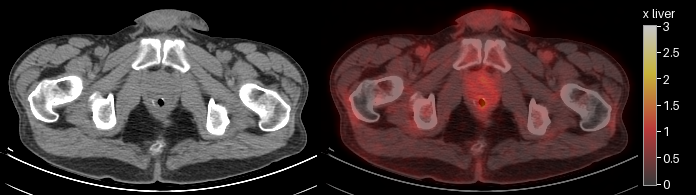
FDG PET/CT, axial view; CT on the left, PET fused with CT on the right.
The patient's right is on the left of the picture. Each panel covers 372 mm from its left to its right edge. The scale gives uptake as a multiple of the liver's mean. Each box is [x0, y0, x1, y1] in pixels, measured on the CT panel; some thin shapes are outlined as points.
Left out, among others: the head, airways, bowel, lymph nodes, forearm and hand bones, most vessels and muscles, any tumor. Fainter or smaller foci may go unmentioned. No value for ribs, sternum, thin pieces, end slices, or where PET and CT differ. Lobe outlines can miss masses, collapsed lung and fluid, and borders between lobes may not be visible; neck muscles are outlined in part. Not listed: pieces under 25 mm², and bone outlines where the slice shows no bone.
The slice passes through the pelvis.
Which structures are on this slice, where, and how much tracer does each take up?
Outlined structures:
Left femoral artery: [224, 52, 230, 58]
Right femoral artery: [95, 47, 101, 53]
Left gluteus maximus: [170, 135, 283, 167]; mean uptake 0.3 times the liver's
Right gluteus maximus: [34, 126, 142, 165]; mean uptake 0.3 times the liver's
Left iliopsoas: [234, 61, 256, 78]; mean uptake 0.3 times the liver's
Right iliopsoas: [68, 55, 90, 70]; mean uptake 0.4 times the liver's
Left pubic bone: [162, 40, 189, 71]; mean uptake 0.6 times the liver's
Left ischium: [206, 99, 228, 134]; mean uptake 0.4 times the liver's
Right ischium: [91, 94, 115, 129]; mean uptake 0.5 times the liver's
Right pubic bone: [132, 39, 160, 69]; mean uptake 0.6 times the liver's
Coccyx or lowest sacrum: [152, 144, 160, 150]
Left femur: [239, 83, 289, 130]; mean uptake 0.2 times the liver's
Right femur: [29, 75, 83, 121]; mean uptake 0.3 times the liver's